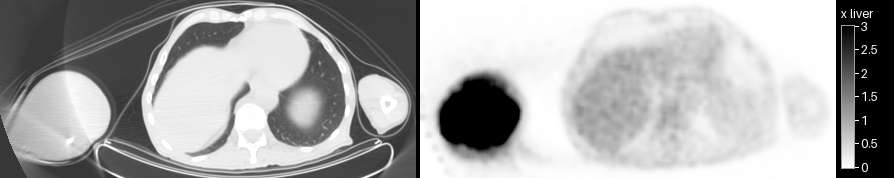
PET/CT with FDG, axial slice (lung window); CT on the left, PET in inverted gray scale on the right.
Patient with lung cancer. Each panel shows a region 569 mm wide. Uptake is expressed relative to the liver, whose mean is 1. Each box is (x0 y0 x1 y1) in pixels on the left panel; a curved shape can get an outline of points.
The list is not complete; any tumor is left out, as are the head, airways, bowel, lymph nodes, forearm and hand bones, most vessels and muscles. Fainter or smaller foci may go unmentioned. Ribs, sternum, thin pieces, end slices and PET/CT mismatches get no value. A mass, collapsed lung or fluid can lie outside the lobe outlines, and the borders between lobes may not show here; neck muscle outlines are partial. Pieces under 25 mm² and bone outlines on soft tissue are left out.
Lower chest and upper abdomen.
| Structure | Location | Uptake |
|---|---|---|
| liver | (154 50 247 151) | here 1.0 times the whole liver's mean |
| left lower lobe | (267 42 344 145) | mean uptake 0.3 times the liver's |
| right lower lobe | outline 245,83 248,84 249,91 233,106 233,125 226,141 214,151 198,155 189,154 204,150 225,132 230,118 231,101 and outline 177,56 181,57 166,72 152,100 155,83 164,64 176,59 | - |
| right middle lobe | (165 21 243 62) | mean uptake 0.2 times the liver's |
| left upper lobe | (301 30 319 48) | - |
| myocardium | (267 27 306 82) | - |
| left ventricle | (281 31 300 58) | mean uptake 0.6 times the liver's |
| right ventricle | (242 25 285 65) | mean uptake 0.6 times the liver's |
| aorta | (255 87 276 107) | mean uptake 0.6 times the liver's |
| inferior vena cava | (224 71 241 91) | - |
| left deep back muscles | (258 146 297 162) | mean uptake 0.3 times the liver's |
| right deep back muscles | (211 147 248 164) | mean uptake 0.4 times the liver's |
| left humerus | (381 96 396 112) | mean uptake 0.2 times the liver's |
| sternum | (234 18 239 20) | - |
| vertebrae (parts of two levels) | (236 104 265 130) and (238 131 243 147) and (260 135 265 142) and outline 259,141 262,141 264,144 260,145 255,150 255,161 251,162 250,151 245,146 240,146 240,144 243,142 246,144 253,144 | - |
| right ribs | (160 52 166 64) and (152 75 156 84) and (147 93 150 102) and (148 113 153 123) and (161 140 170 148) and (192 156 205 160) | - |
| left ribs | (323 40 330 51) and (338 62 345 72) and (344 83 348 94) and (345 105 349 115) and (330 129 339 139) and (301 148 311 151) | - |
Increased uptake at the level of the lower chest or upper abdomen, 26 cm right of the midline covers (19 75 99 151) (peak above 3 times the liver's mean, the top of the scale).